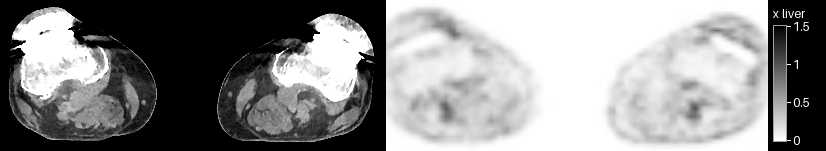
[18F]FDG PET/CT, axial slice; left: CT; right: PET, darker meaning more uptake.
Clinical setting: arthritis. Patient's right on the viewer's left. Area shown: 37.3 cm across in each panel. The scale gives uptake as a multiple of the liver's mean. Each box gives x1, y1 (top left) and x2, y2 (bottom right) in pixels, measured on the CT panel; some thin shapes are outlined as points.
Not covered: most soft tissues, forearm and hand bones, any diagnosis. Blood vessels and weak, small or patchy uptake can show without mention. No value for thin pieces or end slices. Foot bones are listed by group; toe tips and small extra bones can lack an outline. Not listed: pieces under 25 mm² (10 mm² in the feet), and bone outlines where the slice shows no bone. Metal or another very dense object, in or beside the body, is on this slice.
At or near the knees.
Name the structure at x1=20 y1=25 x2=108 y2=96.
Right femur, about 0.2 x liver.
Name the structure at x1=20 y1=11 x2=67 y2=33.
Right kneecap, about 0.4 x liver.
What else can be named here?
Left femur: x1=272 y1=30 x2=363 y2=103; about 0.1 x liver
Left kneecap: x1=320 y1=19 x2=354 y2=38; about 0.4 x liver